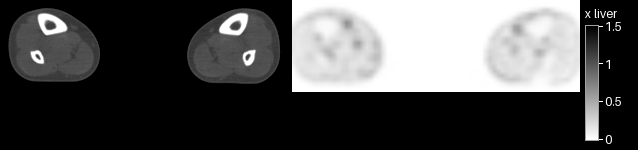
18F-FDG PET/CT, transverse slice (bone window); left: CT; right: PET, darker meaning more uptake.
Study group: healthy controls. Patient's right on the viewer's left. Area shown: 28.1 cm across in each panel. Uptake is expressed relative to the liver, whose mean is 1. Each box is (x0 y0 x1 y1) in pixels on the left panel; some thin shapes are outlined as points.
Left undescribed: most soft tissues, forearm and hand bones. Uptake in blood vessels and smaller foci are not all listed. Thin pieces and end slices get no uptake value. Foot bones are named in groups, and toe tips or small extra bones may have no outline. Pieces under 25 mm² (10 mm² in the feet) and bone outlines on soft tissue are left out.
Lower legs.
[{"structure": "left fibula", "location": "(242 49 255 66)"}, {"structure": "right fibula", "location": "(30 49 44 64)"}, {"structure": "left tibia", "location": "(219 12 248 36)", "uptake": "about 0.3 x liver"}, {"structure": "right tibia", "location": "(37 12 67 35)", "uptake": "about 0.3 x liver"}]